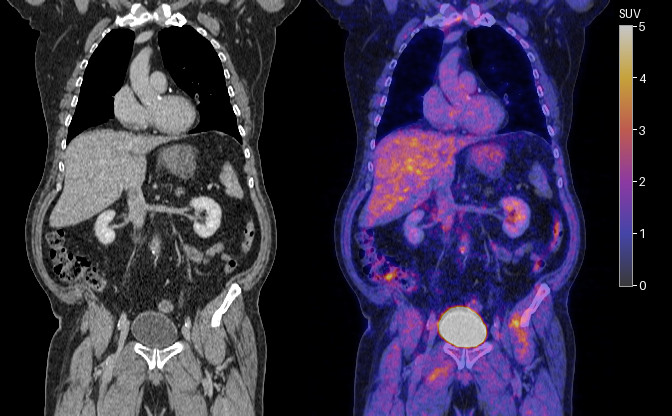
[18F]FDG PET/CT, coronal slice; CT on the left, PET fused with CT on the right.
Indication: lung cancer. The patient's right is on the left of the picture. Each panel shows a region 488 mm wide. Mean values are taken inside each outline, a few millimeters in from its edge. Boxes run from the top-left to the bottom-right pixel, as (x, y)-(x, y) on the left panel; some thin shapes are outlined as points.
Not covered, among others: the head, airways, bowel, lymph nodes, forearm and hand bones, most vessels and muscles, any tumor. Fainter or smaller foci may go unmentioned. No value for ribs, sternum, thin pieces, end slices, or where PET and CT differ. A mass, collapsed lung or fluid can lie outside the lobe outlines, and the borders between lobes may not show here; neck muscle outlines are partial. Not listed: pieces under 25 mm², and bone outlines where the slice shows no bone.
The plane lies in the middle of the trunk.
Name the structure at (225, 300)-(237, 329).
Left gluteus minimus.
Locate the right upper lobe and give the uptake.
At (82, 30)-(133, 83); SUVmean 0.4.
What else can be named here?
Right kidney: (93, 210)-(114, 244)
Right iliac or femoral artery: (117, 313)-(125, 327)
Left clavicle: (162, 4)-(170, 18)
Left gluteus medius: (239, 315)-(243, 323)
Right iliopsoas: (90, 304)-(113, 355); SUVmean 1.6
Aorta: (129, 49)-(156, 104) and (150, 234)-(158, 254); SUVmean 1.6
Left ribs: (173, 13)-(184, 25) and (197, 28)-(205, 35) and (210, 39)-(219, 48) and (218, 52)-(225, 61) and (223, 69)-(229, 78) and (228, 86)-(233, 96) and (232, 105)-(239, 115) and (238, 126)-(244, 134) and (245, 148)-(248, 156) and (248, 178)-(252, 186)
Right middle lobe: (70, 84)-(121, 123); SUVmean 0.4
Left ilium: outline (232, 283) (236, 283) (239, 293) (234, 296) (226, 310) (220, 315) (219, 325) (213, 327) (213, 313) (224, 303); SUVmean 1.9
Right lower lobe: outline (91, 116) (105, 116) (109, 119) (101, 123) (85, 126) (66, 141) (70, 124) (85, 120)
Left external iliac or femoral vein: (182, 324)-(189, 340)
Left upper lobe: (159, 26)-(226, 100); SUVmean 0.3
Spleen: (220, 163)-(242, 198); SUVmean 0.9
Sternum: (134, 11)-(158, 23)
Left pubic bone: (157, 343)-(182, 368); SUVmean 1.7
Pulmonary artery: (149, 71)-(165, 91); SUVmean 1.6
Right clavicle: (131, 4)-(138, 14)
Right atrium: (112, 84)-(148, 128); SUVmean 1.5
Liver: (49, 129)-(169, 226); SUVmean 2.3
Stomach: (161, 142)-(196, 177); SUVmean 1.8
Left iliac or femoral artery: (185, 317)-(190, 327)
Left iliopsoas: (192, 287)-(227, 364); SUVmean 1.9
Right pubic bone: (134, 343)-(155, 368); SUVmean 1.8
Right ribs: (117, 17)-(125, 25) and (102, 28)-(109, 36) and (90, 43)-(97, 51) and (81, 60)-(87, 68) and (76, 77)-(81, 85) and (71, 96)-(76, 106) and (65, 116)-(70, 125) and (62, 139)-(64, 147) and (59, 161)-(62, 170)
Right external iliac or femoral vein: (118, 320)-(128, 351); SUVmean 1.8
Portal and splenic vein: (207, 184)-(219, 188)
Myocardium: outline (166, 94) (181, 94) (187, 97) (195, 107) (196, 117) (193, 123) (178, 134) (162, 132) (152, 125) (150, 119) (150, 111) (156, 121) (165, 127) (180, 127) (189, 119) (190, 112) (187, 105) (176, 98) (173, 100) (161, 98); SUVmean 1.4
Urinary bladder: (131, 313)-(176, 348); peak above SUV 5, the top of the scale
Left kidney: (189, 197)-(220, 237); SUVmean 2.1
Left adrenal gland: (174, 187)-(182, 196)
Inferior vena cava: (124, 167)-(144, 228); SUVmean 1.6
Left ventricle: (150, 97)-(189, 126); SUVmean 1.6
Left lower lobe: (189, 92)-(241, 141); SUVmean 0.3